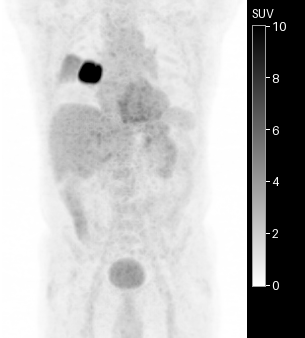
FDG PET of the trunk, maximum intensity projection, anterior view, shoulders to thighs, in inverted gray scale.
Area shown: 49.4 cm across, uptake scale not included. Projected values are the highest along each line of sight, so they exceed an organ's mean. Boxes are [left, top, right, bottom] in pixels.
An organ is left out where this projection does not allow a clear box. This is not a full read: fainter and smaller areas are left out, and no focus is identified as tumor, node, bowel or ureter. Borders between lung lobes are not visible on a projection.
[{"structure": "heart", "location": "[92, 73, 173, 125]", "uptake": "peak above the display maximum of SUV 10"}, {"structure": "liver", "location": "[47, 104, 143, 188]", "uptake": "around SUV 2.5 as projected"}, {"structure": "spleen", "location": "[143, 106, 197, 134]", "uptake": "around SUV 1.8 as projected"}, {"structure": "right kidney", "location": "[65, 122, 106, 185]", "uptake": "SUV up to 4.5 here"}, {"structure": "left kidney", "location": "[140, 127, 183, 185]", "uptake": "SUV up to 4.5 here"}, {"structure": "bladder", "location": "[109, 259, 144, 290]", "uptake": "SUV up to 4.4 here"}]
Focal uptake in the chest, right of the midline, at [77, 59, 103, 86]: peak above the display maximum of SUV 10. There is a focus of increased uptake in the chest, right of the midline (SUV up to 4.3 here), at [61, 55, 82, 77].